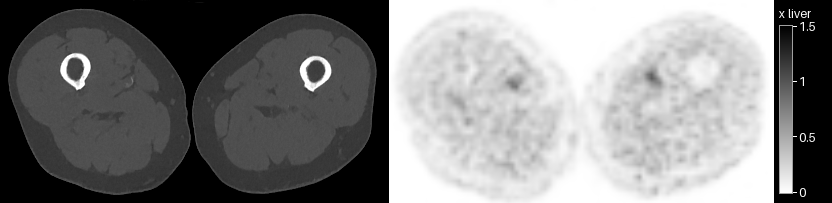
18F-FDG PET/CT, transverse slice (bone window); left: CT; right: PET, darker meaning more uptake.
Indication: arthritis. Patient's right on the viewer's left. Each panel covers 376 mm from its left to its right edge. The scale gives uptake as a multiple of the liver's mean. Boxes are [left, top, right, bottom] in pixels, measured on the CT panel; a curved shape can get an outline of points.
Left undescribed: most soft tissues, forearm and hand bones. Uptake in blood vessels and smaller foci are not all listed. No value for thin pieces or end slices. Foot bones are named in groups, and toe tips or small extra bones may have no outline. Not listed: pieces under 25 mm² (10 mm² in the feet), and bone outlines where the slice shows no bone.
Thigh level.
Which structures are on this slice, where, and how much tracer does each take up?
On this slice:
Left femur: [299, 53, 332, 91]; mean uptake 0.1 times the liver's
Right femur: [60, 50, 91, 89]; mean uptake 0.2 times the liver's